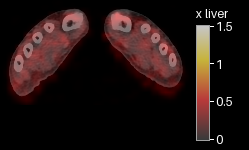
18F-FDG PET/CT, transverse slice; fused image.
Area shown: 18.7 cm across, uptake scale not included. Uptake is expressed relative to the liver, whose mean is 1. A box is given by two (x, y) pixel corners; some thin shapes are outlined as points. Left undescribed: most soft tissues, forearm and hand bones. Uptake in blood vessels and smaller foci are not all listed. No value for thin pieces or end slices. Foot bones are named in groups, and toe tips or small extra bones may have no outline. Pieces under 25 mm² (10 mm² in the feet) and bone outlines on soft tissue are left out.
The slice passes through the ankles or feet.
On this slice:
- Left metatarsal bones: outline (142, 24) (147, 24) (151, 32) (158, 34) (160, 41) (166, 45) (167, 51) (174, 55) (175, 64) (173, 66) (170, 65) (168, 56) (162, 54) (158, 45) (152, 41) (150, 34) (142, 32) (140, 28) and (111, 13)-(131, 32); mean uptake 0.2 times the liver's
- Right metatarsal bones: outline (47, 23) (52, 23) (53, 29) (43, 34) (17, 72) (14, 68) (15, 58) (23, 51) (33, 35) (41, 31) and (62, 12)-(82, 31); mean uptake 0.2 times the liver's